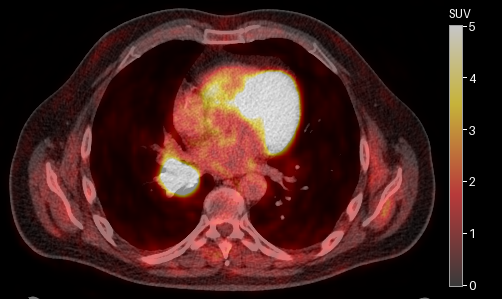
FDG PET/CT, axial view; fused image.
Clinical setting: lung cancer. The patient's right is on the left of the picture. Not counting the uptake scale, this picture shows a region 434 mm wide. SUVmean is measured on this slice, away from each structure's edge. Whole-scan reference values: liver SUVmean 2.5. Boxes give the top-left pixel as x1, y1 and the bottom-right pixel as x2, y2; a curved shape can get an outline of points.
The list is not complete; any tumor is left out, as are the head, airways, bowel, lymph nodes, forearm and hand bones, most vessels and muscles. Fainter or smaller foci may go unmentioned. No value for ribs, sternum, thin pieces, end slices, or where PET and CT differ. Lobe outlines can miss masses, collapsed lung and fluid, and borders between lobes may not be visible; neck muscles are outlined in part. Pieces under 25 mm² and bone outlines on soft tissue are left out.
The slice passes through the chest.
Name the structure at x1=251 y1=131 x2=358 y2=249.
Left lower lobe, SUVmean 0.6, well below the liver.
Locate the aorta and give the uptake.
At x1=240 y1=173 x2=267 y2=199 and x1=206 y1=105 x2=231 y2=130; SUVmean 1.7, below the liver.
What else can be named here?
Left deep back muscles: x1=231 y1=245 x2=268 y2=269; SUVmean 1.3
Right middle lobe: x1=91 y1=42 x2=201 y2=161; SUVmean 0.5, well below the liver
Left ventricle: x1=235 y1=85 x2=284 y2=136; above SUV 5, the top of the scale
Myocardium: x1=237 y1=71 x2=299 y2=144; above SUV 5, the top of the scale
Left upper lobe: outline 269,39 296,43 341,82 358,130 332,136 296,158 289,157 304,111 297,74 279,55 238,53 226,48; SUVmean 0.4, well below the liver
Vertebrae (parts of two levels): x1=229 y1=190 x2=242 y2=203 and x1=229 y1=221 x2=243 y2=237 and x1=206 y1=222 x2=218 y2=237 and x1=190 y1=239 x2=205 y2=249 and x1=244 y1=241 x2=257 y2=250 and x1=218 y1=242 x2=231 y2=256
Left atrium: x1=198 y1=125 x2=265 y2=172; SUVmean 1.8, below the liver
Sternum: x1=202 y1=29 x2=245 y2=43
Right ribs: x1=117 y1=46 x2=139 y2=72 and x1=81 y1=128 x2=90 y2=159 and x1=83 y1=179 x2=94 y2=204 and x1=94 y1=216 x2=116 y2=245 and outline 202,216 206,217 207,226 179,255 161,262 143,259 173,248 194,230
Right ventricle: x1=198 y1=59 x2=265 y2=99; SUVmean 2.6, similar to the liver
Right atrium: x1=169 y1=86 x2=205 y2=136; SUVmean 2.0, below the liver
Left ribs: x1=309 y1=43 x2=336 y2=73 and x1=360 y1=139 x2=368 y2=172 and x1=346 y1=194 x2=361 y2=219 and outline 245,215 252,227 288,258 278,258 264,252 241,227 240,222 and x1=315 y1=233 x2=342 y2=256
Right lower lobe: x1=91 y1=156 x2=213 y2=250; SUVmean 0.5, well below the liver
Right deep back muscles: x1=183 y1=243 x2=221 y2=269; SUVmean 1.4
Left scapula: outline 399,169 401,172 399,187 387,198 378,213 364,225 364,221 375,211 385,188 395,178
Right scapula: outline 48,164 55,174 57,184 69,204 71,213 81,227 71,220 62,199 49,187 46,176
Right upper lobe: outline 168,42 187,42 149,59 125,87 106,92 123,69 146,52
There is a focus of increased uptake in the chest, right of the midline, next to the right lower lobe (peak above SUV 5, the top of the scale), at x1=159 y1=156 x2=199 y2=195.